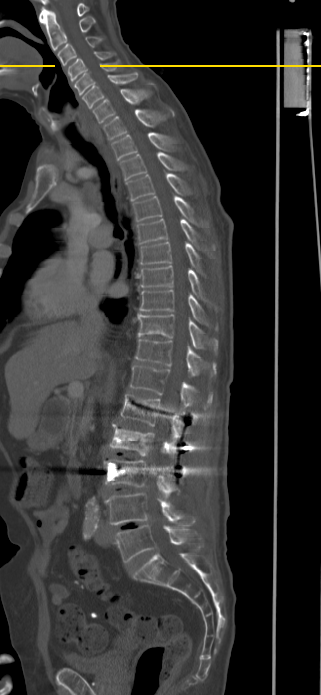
Sagittal CT along the spine; the yellow line, broken over the vertebra, marks the level of the next picture.
The line crosses the C4 vertebral body.
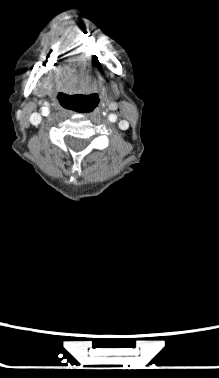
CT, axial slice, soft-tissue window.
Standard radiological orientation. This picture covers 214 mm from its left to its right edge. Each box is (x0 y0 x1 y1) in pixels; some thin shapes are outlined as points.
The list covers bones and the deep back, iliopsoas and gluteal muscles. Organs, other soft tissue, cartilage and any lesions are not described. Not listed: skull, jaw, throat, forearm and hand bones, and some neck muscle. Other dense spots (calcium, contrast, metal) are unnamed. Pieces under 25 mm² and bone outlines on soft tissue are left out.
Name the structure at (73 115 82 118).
Part of C3.
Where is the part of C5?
Outline 99,136 106,136 107,145 104,148 93,146 79,159 78,182 71,182 70,165 74,163 71,152 81,152.
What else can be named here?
C4 vertebra: (50 121 110 151)